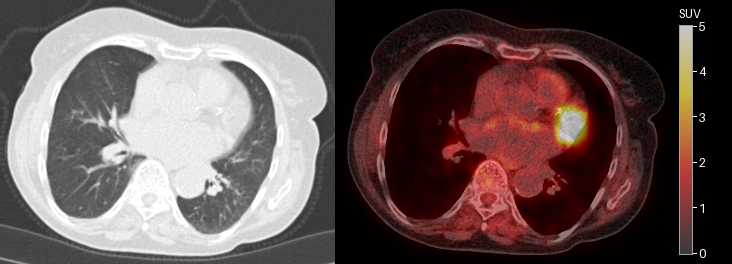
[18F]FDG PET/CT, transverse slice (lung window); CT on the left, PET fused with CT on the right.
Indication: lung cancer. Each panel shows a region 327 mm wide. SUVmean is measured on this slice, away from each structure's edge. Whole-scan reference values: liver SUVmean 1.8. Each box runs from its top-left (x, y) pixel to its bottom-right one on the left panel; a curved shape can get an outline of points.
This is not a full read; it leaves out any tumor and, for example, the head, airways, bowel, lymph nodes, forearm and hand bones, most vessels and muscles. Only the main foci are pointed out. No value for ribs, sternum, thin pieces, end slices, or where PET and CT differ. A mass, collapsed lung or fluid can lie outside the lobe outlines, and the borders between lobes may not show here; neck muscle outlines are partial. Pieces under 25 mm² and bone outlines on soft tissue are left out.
Chest.
[{"structure": "left lower lobe", "location": "(177, 166) to (260, 233)", "uptake": "SUVmean about 0.6, well below the liver"}, {"structure": "right lower lobe", "location": "(46, 134) to (145, 218)", "uptake": "SUVmean about 0.4, well below the liver"}, {"structure": "right middle lobe", "location": "(49, 63) to (148, 144)", "uptake": "SUVmean about 0.4, well below the liver"}, {"structure": "left upper lobe", "location": "(212, 60) to (276, 182)", "uptake": "SUVmean about 0.5, well below the liver"}, {"structure": "right upper lobe", "location": "(80, 45) to (156, 68)"}, {"structure": "left atrium", "location": "(138, 117) to (216, 161)", "uptake": "SUVmean about 1.3, below the liver"}, {"structure": "right atrium", "location": "(135, 71) to (163, 108)", "uptake": "SUVmean about 1.3, below the liver"}, {"structure": "right ventricle", "location": "(189, 69) to (228, 104)", "uptake": "SUVmean about 1.5, below the liver"}, {"structure": "aorta", "location": "(157, 86) to (196, 116) and (174, 168) to (203, 198)", "uptake": "SUVmean about 1.2, below the liver"}, {"structure": "left deep back muscles", "location": "(151, 215) to (182, 238)", "uptake": "SUVmean about 1.4"}, {"structure": "right deep back muscles", "location": "(114, 211) to (140, 230)", "uptake": "SUVmean about 1.3"}, {"structure": "left scapula", "location": "(269, 180) to (290, 207)"}, {"structure": "sternum", "location": "(160, 44) to (198, 59)"}, {"structure": "vertebrae (parts of three levels)", "location": "(131, 160) to (168, 208) and (135, 205) to (162, 219) and (143, 223) to (147, 230)", "uptake": "SUVmean about 1.8"}, {"structure": "right ribs", "location": "(89, 37) to (122, 50) and (51, 85) to (59, 105) and (41, 123) to (48, 145) and (38, 155) to (46, 184) and (104, 185) to (132, 217) and (49, 200) to (73, 225)"}, {"structure": "left ribs", "location": "(232, 54) to (274, 96) and (277, 126) to (282, 145) and (269, 158) to (277, 177) and (251, 189) to (264, 210) and (167, 192) to (187, 225) and (214, 226) to (236, 242)"}]